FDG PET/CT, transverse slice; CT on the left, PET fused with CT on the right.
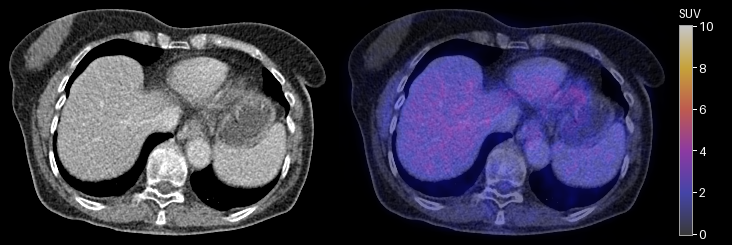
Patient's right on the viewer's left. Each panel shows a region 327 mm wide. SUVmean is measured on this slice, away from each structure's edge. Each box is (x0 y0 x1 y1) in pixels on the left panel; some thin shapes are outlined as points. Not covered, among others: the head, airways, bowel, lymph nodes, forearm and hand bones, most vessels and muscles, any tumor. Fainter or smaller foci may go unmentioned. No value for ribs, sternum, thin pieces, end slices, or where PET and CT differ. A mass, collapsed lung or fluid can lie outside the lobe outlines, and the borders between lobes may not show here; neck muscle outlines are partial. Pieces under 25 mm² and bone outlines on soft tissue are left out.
Lower chest and upper abdomen.
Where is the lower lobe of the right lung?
Outline 151,140 156,145 148,152 139,176 132,183 118,185 116,194 119,196 94,197 81,192 66,182 55,162 55,153 60,166 78,182 87,182 94,192 97,186 112,188 114,182 142,158 143,149.
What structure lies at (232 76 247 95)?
Heart muscle.
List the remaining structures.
Right ribs: (72 49 88 65) and (58 76 68 91) and (55 96 65 108) and (51 116 56 132) and (49 152 57 176) and (77 198 105 209)
Lower lobe of the left lung: (191 172 278 209) and (266 90 288 112); mean SUV 0.8, well below the liver
Liver: (57 56 164 179); mean SUV 2.5
Stomach with its contents: (218 96 273 146); mean SUV 1.8, below the liver
Right paraspinal muscles: (111 203 156 222); mean SUV 1.2
Spleen: (215 123 284 185); mean SUV 2.0, below the liver
Left ribs: (252 50 261 59) and (272 69 284 83) and (285 92 293 105) and (288 118 293 131) and (282 156 288 177) and (225 207 254 220)
IVC: (149 109 177 132); mean SUV 1.8, below the liver
Right ventricle: (169 58 230 102); mean SUV 2.1, below the liver
Left paraspinal muscles: (168 206 216 225); mean SUV 1.1
Upper lobe of the left lung: (263 69 281 92)
Aorta: (186 138 210 168); mean SUV 1.9, below the liver
Vertebrae (parts of two levels): (148 147 187 185) and (132 187 184 206) and (157 210 164 223); mean SUV 1.5
Middle lobe of the right lung: outline 114,40 156,47 161,52 150,63 138,62 127,54 98,55 69,80 92,49